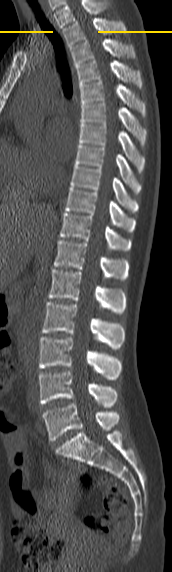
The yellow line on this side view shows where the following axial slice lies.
The slice is at T2.
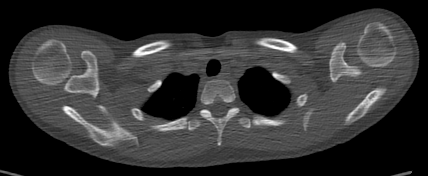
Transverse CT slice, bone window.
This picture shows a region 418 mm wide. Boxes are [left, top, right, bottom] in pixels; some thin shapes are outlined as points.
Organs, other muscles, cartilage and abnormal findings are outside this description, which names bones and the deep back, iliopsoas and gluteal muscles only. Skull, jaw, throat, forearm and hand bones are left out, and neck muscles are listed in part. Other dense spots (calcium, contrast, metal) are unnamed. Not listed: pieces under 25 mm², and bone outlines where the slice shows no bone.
Labeled structures:
T2 vertebra: [201, 79, 235, 103] and [202, 110, 238, 144]
Part of T3: [188, 119, 200, 131] and [239, 118, 249, 128] and [201, 110, 210, 114] and [228, 109, 238, 112]
Left 1st rib: [273, 72, 289, 83]
Left 2nd rib: [298, 93, 307, 104]
Left 3rd rib: [252, 116, 286, 126]
Right 1st rib: [147, 79, 161, 91]
Right 2nd rib: [131, 107, 141, 120]
Right 3rd rib: [150, 117, 187, 131]
Left clavicle: [256, 38, 298, 53]
Right clavicle: [132, 41, 170, 57]
Left humerus: [356, 22, 396, 68]
Right humerus: [32, 39, 72, 86]
Left scapula: [330, 42, 366, 81] and outline 378,87 385,87 386,90 360,117 345,123 348,114 369,92
Right scapula: outline 61,106 75,107 93,123 106,125 116,122 129,130 135,139 113,145 101,144 66,115 and [62, 50, 99, 99] and [97, 107, 105, 111]
Left deep back muscles: [225, 122, 252, 144]
Right deep back muscles: [185, 122, 215, 146]